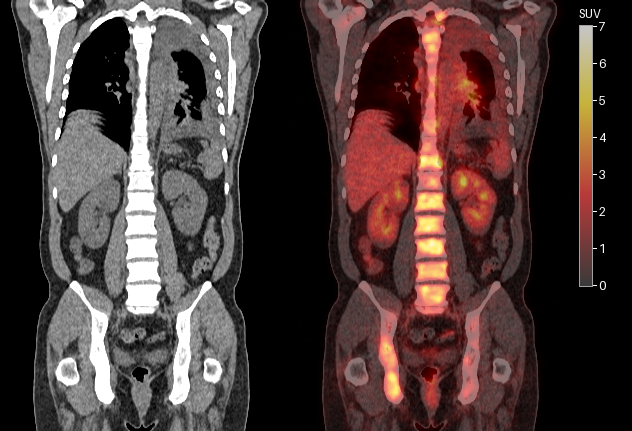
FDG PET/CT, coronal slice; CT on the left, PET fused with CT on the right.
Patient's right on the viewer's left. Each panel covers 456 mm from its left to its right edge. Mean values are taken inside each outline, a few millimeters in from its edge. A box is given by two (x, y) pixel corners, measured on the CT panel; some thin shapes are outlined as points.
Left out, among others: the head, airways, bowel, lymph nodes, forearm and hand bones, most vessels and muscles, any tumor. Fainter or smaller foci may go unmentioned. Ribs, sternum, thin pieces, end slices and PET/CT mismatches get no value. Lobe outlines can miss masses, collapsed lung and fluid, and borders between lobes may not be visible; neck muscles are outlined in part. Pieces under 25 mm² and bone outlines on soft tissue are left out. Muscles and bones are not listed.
The plane lies in the back part of the trunk.
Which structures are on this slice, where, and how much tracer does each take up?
| Structure | Location | Uptake |
|---|---|---|
| right adrenal gland | (115, 167)-(120, 175) | - |
| left kidney | (162, 169)-(206, 233) | SUVmean 2.7, above the liver |
| right kidney | (78, 178)-(119, 248) | SUVmean 2.5, similar to the liver |
| liver | (56, 111)-(124, 211) | SUVmean 2.2 |
| left lower lobe | (194, 79)-(199, 81) | - |
| right lower lobe | (65, 64)-(131, 149) | SUVmean 0.6, well below the liver |
| right upper lobe | (71, 19)-(128, 76) | SUVmean 0.6, well below the liver |
| spleen | (197, 141)-(222, 177) | SUVmean 1.8, below the liver |
| stomach | (164, 142)-(181, 155) | - |
| aorta | (148, 62)-(164, 140) | SUVmean 2.1, similar to the liver |
| portal and splenic vein | (187, 163)-(192, 166) | - |
Increased uptake in or close to the left kidney lies at (170, 176)-(177, 185), (185, 214)-(188, 215) and (192, 193)-(196, 198); highest among them: peak SUV 5.7 in this picture. Increased uptake in or close to the right kidney lies at (108, 193)-(109, 196); peak SUV 4.3 in this picture.
There is a focus of increased uptake at the edge of the spine (peak SUV 6.0 in this picture), at (131, 156)-(152, 166). There is a focus of increased uptake in the chest, left of the midline (peak SUV 4.3 in this picture), at (167, 79)-(183, 89). A focus of increased uptake lies in the chest, near the midline, next to the aorta and the spine, at (139, 77)-(146, 83); peak SUV 3.7 in this picture. Focal uptake in the chest, left of the midline, at (176, 88)-(188, 104): peak SUV 3.7 in this picture. At the edge of a vertebra, degenerative change or muscle can take up FDG; infection, inflammation or a tumor can look the same.